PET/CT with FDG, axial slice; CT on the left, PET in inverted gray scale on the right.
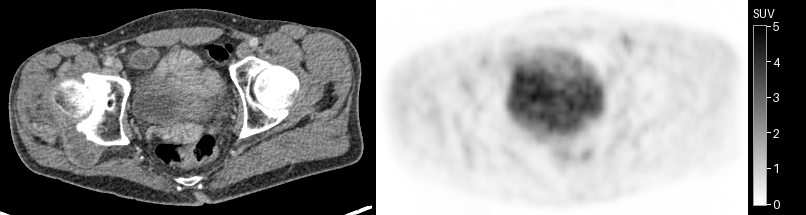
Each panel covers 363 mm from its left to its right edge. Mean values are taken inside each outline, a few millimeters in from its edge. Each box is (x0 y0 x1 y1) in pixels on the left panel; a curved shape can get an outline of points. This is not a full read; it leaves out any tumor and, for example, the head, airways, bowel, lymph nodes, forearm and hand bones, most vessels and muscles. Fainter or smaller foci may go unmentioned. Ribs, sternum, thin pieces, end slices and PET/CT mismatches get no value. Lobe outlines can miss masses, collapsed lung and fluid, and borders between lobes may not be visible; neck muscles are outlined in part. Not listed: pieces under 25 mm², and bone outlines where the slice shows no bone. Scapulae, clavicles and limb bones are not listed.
The slice passes through the pelvis.
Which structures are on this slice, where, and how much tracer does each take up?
The left iliac or femoral artery is at (249 37 257 47). The right iliac or femoral artery is at (104 57 111 65). Left iliac or femoral vein: (237 42 250 56). The right iliac or femoral vein is at (111 59 122 71). Left gluteus maximus, (218 119 345 182), SUVmean about 0.5. The right gluteus maximus is at outline 30,143 56,149 70,162 81,165 130,160 156,173 163,180 163,187 154,188 120,176 44,164 32,155, SUVmean about 0.4. Left gluteus medius at (317 71 342 119). The right gluteus medius is at (17 80 43 138), SUVmean about 0.8. The left gluteus minimus is at (298 54 325 113), SUVmean about 0.6. Right gluteus minimus: outline 38,100 42,103 43,110 50,122 61,128 73,129 79,136 69,135 66,131 57,128 43,127 35,118 34,113. The left iliopsoas is at (260 32 293 58), SUVmean about 0.7. The right iliopsoas is at (72 51 106 71), SUVmean about 0.5. Left hip bone, (230 56 287 138), SUVmean about 0.6. Right hip bone, (76 73 129 144), SUVmean about 0.6. The coccyx or lowest sacrum is at (176 177 201 186).
There is also increased uptake at (152 85 177 101), (142 76 147 82) and (193 102 196 109) (brightest of these: peak SUV 4.7 in this picture).